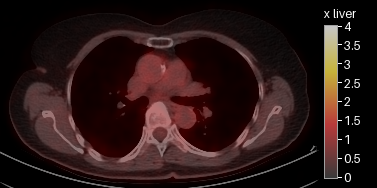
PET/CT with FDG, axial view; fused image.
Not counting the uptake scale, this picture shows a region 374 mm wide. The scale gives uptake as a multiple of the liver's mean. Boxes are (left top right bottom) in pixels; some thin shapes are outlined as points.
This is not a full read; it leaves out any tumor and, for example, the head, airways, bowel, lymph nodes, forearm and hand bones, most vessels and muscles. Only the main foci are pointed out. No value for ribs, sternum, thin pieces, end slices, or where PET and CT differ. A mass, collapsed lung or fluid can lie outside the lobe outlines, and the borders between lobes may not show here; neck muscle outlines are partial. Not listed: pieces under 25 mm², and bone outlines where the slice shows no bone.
The slice passes through the chest.
| Structure | Location | Uptake |
|---|---|---|
| left lower lobe | (180 109 242 151) | mean uptake 0.3 times the liver's |
| right lower lobe | (92 112 143 156) | mean uptake 0.3 times the liver's |
| left upper lobe | (176 39 257 127) | mean uptake 0.2 times the liver's |
| right upper lobe | (71 38 150 143) | mean uptake 0.2 times the liver's |
| aorta | (137 54 161 81) and (174 107 196 129) | mean uptake 0.7 times the liver's |
| pulmonary artery | (157 62 185 91) and (205 110 210 115) | mean uptake 0.7 times the liver's |
| left deep back muscles | (165 147 191 162) | mean uptake 0.4 times the liver's |
| right deep back muscles | (138 147 158 164) | mean uptake 0.3 times the liver's |
| left scapula | (243 106 280 146) | - |
| right scapula | (42 111 82 152) | - |
| sternum | (147 37 172 48) | - |
| vertebrae (parts of two levels) | (146 103 169 126) and (147 127 157 143) and (163 127 185 151) and (157 143 166 154) | - |
| right ribs | (68 80 71 103) and (69 116 74 130) and (121 127 147 161) and (77 135 83 145) and (90 149 102 161) | - |
| left ribs | (240 53 253 67) and (258 84 262 98) and (252 108 257 121) and outline 173,127 195,148 214,154 207,156 186,149 174,135 and (235 130 247 147) | - |